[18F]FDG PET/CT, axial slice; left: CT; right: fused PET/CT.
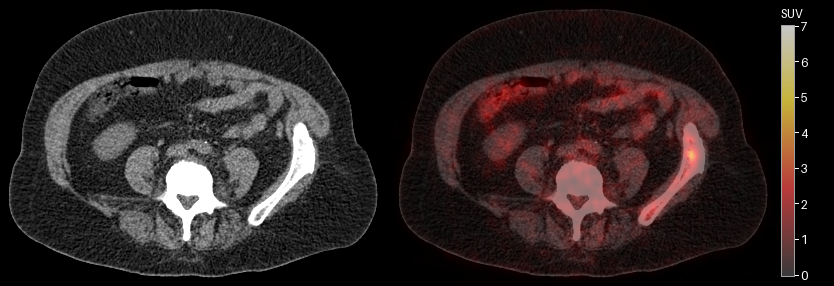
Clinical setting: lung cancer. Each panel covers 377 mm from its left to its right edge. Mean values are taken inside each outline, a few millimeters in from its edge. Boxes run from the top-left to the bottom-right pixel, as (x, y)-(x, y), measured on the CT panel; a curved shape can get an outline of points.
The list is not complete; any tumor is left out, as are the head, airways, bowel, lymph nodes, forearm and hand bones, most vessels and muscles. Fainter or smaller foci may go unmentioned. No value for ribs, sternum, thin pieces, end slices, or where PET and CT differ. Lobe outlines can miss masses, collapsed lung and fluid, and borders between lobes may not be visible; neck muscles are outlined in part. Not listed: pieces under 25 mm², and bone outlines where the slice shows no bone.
Level of the iliac crests.
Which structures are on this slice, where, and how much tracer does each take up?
Right kidney at (94, 123)-(133, 158). Left common iliac artery: (199, 145)-(209, 153). Right common iliac artery at (184, 139)-(201, 148). The right common iliac vein is at (167, 145)-(180, 156). The left paraspinal muscles are at (193, 216)-(246, 250), mean SUV 0.7. Right paraspinal muscles, (121, 208)-(181, 247), mean SUV 0.5. Left gluteus medius, (279, 176)-(312, 208), mean SUV 0.6. Left psoas muscle (224, 149)-(255, 193): mean SUV 0.8. The left iliacus muscle is at (279, 148)-(292, 178). Right psoas muscle (124, 146)-(156, 191): mean SUV 0.7. Left iliac bone, outline (298, 122) (303, 123) (312, 142) (315, 156) (312, 171) (302, 176) (261, 222) (250, 224) (248, 216) (253, 208) (282, 184) (290, 170) (293, 126), mean SUV 2.0. The vertebra is at (159, 162)-(224, 239), mean SUV 1.0.